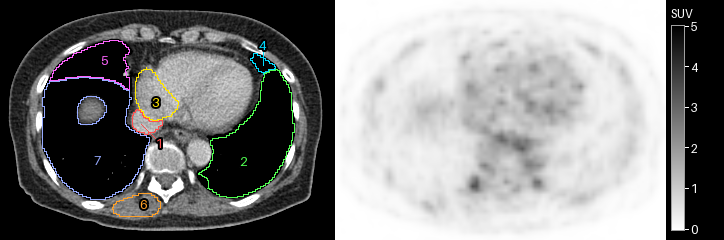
[18F]FDG PET/CT, axial view; CT on the left, PET in inverted gray scale on the right.
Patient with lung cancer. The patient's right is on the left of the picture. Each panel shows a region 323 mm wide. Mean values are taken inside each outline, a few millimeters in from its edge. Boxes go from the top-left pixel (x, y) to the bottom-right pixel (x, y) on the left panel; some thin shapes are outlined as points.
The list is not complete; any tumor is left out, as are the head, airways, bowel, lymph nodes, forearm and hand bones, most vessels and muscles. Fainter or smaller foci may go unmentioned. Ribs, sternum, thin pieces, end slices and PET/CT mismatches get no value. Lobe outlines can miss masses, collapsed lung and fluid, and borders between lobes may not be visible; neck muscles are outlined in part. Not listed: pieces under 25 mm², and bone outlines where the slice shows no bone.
The slice passes through the chest.
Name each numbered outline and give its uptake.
1: IVC, mean SUV 1.6
2: lower lobe of the left lung, mean SUV 0.5
3: right atrium, mean SUV 1.3
4: upper lobe of the left lung
5: middle lobe of the right lung, mean SUV 0.3
6: right paraspinal muscles, mean SUV 0.7
7: lower lobe of the right lung, mean SUV 0.4
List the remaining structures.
Liver: (86, 106) to (94, 111)
Heart muscle: outline (229, 60) (251, 70) (255, 81) (251, 103) (237, 122) (225, 128) (199, 128) (187, 116) (184, 98) (206, 70); mean SUV 1.3
Left ventricle: (196, 69) to (249, 119); mean SUV 1.4
Right ventricle: (155, 50) to (228, 100); mean SUV 1.3
Aorta: (187, 140) to (211, 166); mean SUV 1.6
Left paraspinal muscles: (170, 193) to (220, 214); mean SUV 0.5
Sternum: (159, 36) to (171, 42)
Vertebrae (parts of two levels): (150, 180) to (158, 186) and (173, 180) to (182, 185) and (149, 184) to (183, 202)
Right ribs: (64, 43) to (83, 54) and (38, 77) to (48, 92) and (36, 113) to (41, 131) and (44, 161) to (58, 185) and (139, 173) to (143, 183) and (82, 201) to (103, 208)
Left ribs: (244, 41) to (263, 54) and (283, 70) to (294, 82) and (293, 103) to (299, 119) and (286, 146) to (294, 168) and (189, 172) to (193, 181) and (230, 195) to (257, 206)